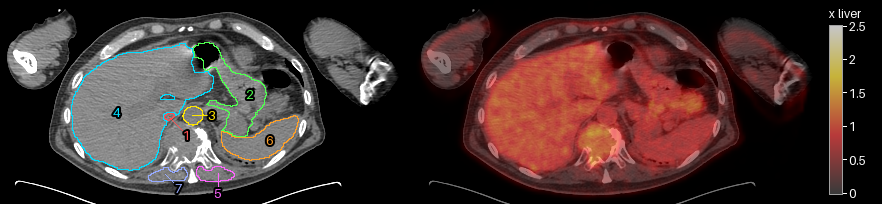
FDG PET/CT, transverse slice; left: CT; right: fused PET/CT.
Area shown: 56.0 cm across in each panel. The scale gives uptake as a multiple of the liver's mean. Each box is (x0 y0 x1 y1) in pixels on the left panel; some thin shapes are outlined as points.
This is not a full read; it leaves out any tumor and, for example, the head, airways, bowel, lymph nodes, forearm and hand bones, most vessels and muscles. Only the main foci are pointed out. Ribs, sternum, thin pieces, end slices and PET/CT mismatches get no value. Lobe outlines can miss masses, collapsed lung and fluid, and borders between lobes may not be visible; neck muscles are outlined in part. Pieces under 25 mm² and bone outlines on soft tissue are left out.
The slice passes through the abdomen.
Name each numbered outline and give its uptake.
1: inferior vena cava
2: stomach, mean uptake 0.8 times the liver's
3: aorta, mean uptake 0.8 times the liver's
4: liver, here 1.0 times the whole liver's mean
5: left deep back muscles, mean uptake 0.3 times the liver's
6: spleen, mean uptake 0.8 times the liver's
7: right deep back muscles, mean uptake 0.3 times the liver's
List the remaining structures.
Left lower lobe: (225 153 239 161) and (299 79 302 84)
Left upper lobe: (285 61 299 79)
Left humerus: (360 61 389 103); mean uptake 0.3 times the liver's
Right humerus: (13 49 36 73); mean uptake 0.2 times the liver's
Vertebrae (parts of two levels): (170 132 211 170) and (188 170 196 182); mean uptake 1.1 times the liver's
Right ribs: (101 46 109 57) and (72 72 82 86) and (64 108 69 122) and (74 142 83 157) and (161 151 173 164) and (105 167 126 177)
Left ribs: (267 41 271 48) and (291 59 301 71) and (305 90 309 103) and (299 120 306 136) and (205 147 220 163) and (265 150 284 166)